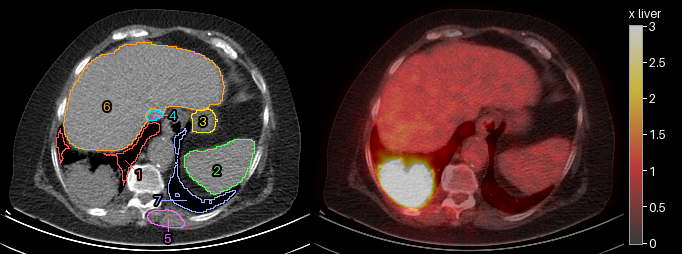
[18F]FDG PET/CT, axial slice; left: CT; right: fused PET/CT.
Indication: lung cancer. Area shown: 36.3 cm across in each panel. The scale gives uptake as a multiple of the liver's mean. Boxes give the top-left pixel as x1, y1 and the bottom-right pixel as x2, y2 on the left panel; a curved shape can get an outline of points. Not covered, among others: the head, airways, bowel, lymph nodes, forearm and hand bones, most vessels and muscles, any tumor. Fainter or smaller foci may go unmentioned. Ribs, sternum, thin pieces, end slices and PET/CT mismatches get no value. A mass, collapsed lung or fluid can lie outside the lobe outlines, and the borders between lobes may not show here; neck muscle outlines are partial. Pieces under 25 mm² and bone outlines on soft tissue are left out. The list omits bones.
Lower chest and upper abdomen.
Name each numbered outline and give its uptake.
1: right lower lobe
2: spleen, mean uptake 0.8 times the liver's
3: stomach, mean uptake 0.6 times the liver's
4: inferior vena cava
5: left deep back muscles, mean uptake 0.4 times the liver's
6: liver, mean uptake on this slice 0.9 times the whole liver's mean
7: left lower lobe
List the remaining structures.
Aorta: x1=147 y1=135 x2=173 y2=164; mean uptake 0.8 times the liver's
Right deep back muscles: x1=107 y1=209 x2=138 y2=223; mean uptake 0.7 times the liver's
An area of increased uptake lies in the chest, right of the midline, next to the right lower lobe, covering x1=61 y1=157 x2=123 y2=207; peak above 3 times the liver's mean, the top of the scale.